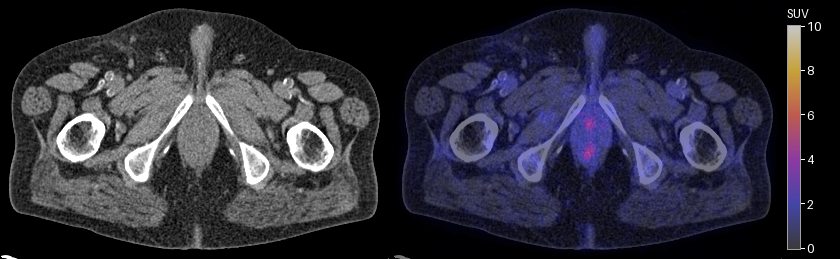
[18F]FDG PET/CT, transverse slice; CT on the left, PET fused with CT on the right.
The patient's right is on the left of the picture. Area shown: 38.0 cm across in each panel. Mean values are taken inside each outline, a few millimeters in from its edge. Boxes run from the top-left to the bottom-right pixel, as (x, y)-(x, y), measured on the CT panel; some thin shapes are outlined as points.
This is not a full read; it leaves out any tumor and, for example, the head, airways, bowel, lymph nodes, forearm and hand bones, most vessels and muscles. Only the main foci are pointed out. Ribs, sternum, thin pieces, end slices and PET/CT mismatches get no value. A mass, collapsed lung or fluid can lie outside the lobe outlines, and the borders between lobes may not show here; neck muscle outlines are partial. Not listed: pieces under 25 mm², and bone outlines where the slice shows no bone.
Pelvis.
Left gluteus maximus (227, 175)-(354, 226): SUVmean about 0.7. Right gluteus maximus, (38, 167)-(164, 224), SUVmean about 0.6. Left iliopsoas at (296, 105)-(311, 120). Right iliopsoas at (84, 99)-(100, 112). Left ischium, (235, 139)-(269, 184), SUVmean about 1.4. Left pubic bone at outline (207, 93) (220, 105) (232, 135) (225, 131) (208, 107) (205, 101). Right ischium and pubic bone, outline (188, 95) (192, 96) (192, 101) (180, 120) (158, 142) (146, 180) (135, 180) (125, 169) (128, 153) (155, 141), SUVmean about 1.3. Left femur (286, 121)-(333, 171): SUVmean about 0.7. The right femur is at (56, 113)-(105, 161), SUVmean about 0.6.
Further areas of uptake in the abdomen or pelvis: (193, 150)-(198, 157); peak SUV 4.8 in this picture.